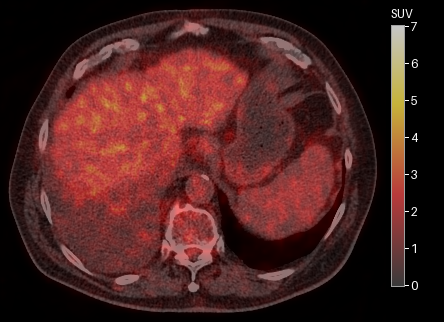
PET/CT with FDG, axial view; PET fused with CT.
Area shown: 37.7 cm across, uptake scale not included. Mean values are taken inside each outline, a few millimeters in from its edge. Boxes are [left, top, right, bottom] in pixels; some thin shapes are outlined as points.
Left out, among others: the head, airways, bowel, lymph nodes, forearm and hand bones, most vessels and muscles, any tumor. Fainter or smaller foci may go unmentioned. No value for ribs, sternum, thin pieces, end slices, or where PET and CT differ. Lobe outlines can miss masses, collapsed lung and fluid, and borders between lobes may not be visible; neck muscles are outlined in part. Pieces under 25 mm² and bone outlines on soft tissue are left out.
Lower chest and upper abdomen.
The liver is at [50, 49, 246, 208], SUVmean about 2.5. The left lower lobe is at outline 341,189 340,202 330,225 311,251 302,256 271,268 254,268 247,265 226,242 221,193 244,232 263,240 280,240 316,226 332,208, SUVmean about 0.4. Spleen [238, 146, 333, 236]: SUVmean about 1.7. Stomach [223, 75, 294, 183]: SUVmean about 0.9. The aorta is at [186, 173, 214, 203], SUVmean about 1.8. Inferior vena cava: [152, 143, 177, 160]. Left deep back muscles, [200, 266, 256, 294], SUVmean about 0.8. Right deep back muscles, [137, 267, 185, 294], SUVmean about 0.7. Vertebrae (parts of two levels) [167, 206, 217, 259] and [179, 258, 210, 279] and [190, 283, 197, 287]: SUVmean about 1.7. Right ribs: [73, 63, 85, 79] and [40, 121, 46, 152] and [41, 192, 51, 223] and [162, 241, 169, 256] and [61, 246, 91, 274] and [117, 275, 137, 283]. Left ribs at [326, 83, 340, 114] and [344, 150, 351, 169] and [324, 204, 343, 239] and [216, 239, 223, 250] and [258, 270, 291, 279].